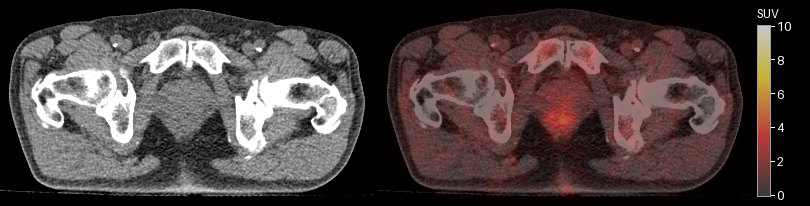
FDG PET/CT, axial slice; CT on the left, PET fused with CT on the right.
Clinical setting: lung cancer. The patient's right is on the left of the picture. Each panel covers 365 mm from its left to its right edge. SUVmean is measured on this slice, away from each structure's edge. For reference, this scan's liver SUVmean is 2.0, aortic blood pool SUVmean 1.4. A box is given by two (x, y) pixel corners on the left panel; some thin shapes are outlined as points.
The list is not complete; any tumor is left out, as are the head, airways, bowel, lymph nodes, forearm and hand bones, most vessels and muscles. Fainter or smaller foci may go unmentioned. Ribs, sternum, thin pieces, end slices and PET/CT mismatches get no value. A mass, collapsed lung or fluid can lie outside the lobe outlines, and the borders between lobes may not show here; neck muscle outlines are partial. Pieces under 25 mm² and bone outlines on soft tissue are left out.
Pelvis.
The urinary bladder is at (192, 73)-(198, 79). Left femoral artery at (254, 39)-(265, 50). Right femoral artery: (111, 35)-(120, 45). Left femoral vein at (243, 42)-(254, 54). The right femoral vein is at (120, 39)-(131, 50). Left gluteus maximus (221, 134)-(342, 178): SUVmean 0.9. Right gluteus maximus (31, 125)-(151, 176): SUVmean 0.8. Left iliopsoas, (265, 42)-(305, 70), SUVmean 1.1. Right iliopsoas (77, 34)-(111, 61): SUVmean 1.0. Left ischium (235, 91)-(271, 156): SUVmean 1.3. The left pubic bone is at (188, 40)-(228, 73), SUVmean 1.8. The right acetabulum and ischium are at (97, 79)-(134, 144), SUVmean 1.1. Right pubic bone, (143, 39)-(185, 73), SUVmean 1.9. The right acetabulum is at (120, 69)-(127, 76). Left femur (258, 75)-(345, 133): SUVmean 0.6. The right femur is at (32, 66)-(116, 126), SUVmean 0.7.
There is increased uptake outside the named organs at (182, 114)-(192, 123) (peak SUV 4.7 in this picture).